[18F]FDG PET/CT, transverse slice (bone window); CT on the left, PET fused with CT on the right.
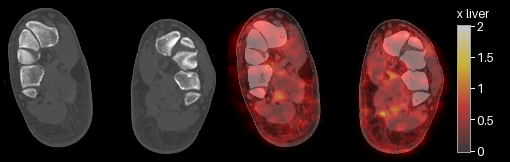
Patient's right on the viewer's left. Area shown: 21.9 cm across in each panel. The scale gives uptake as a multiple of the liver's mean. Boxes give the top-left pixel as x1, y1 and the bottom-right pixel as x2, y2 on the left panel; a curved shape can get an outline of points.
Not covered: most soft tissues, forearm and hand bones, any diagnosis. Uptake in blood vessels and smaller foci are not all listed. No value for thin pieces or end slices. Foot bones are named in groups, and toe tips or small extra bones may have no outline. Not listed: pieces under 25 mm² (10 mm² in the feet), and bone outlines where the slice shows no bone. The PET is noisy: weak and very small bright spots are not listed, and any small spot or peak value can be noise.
The slice passes through the ankles or feet.
Structures:
- Left tarsal bones: x1=156 y1=29 x2=201 y2=105; mean uptake 0.3 times the liver's
- Right tarsal bones: x1=18 y1=19 x2=58 y2=97; mean uptake 0.4 times the liver's